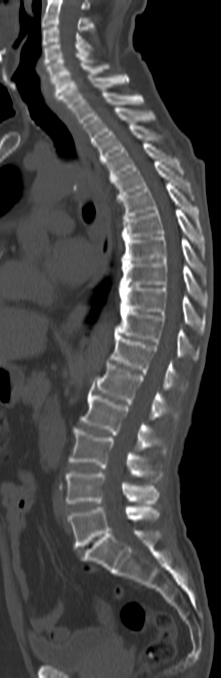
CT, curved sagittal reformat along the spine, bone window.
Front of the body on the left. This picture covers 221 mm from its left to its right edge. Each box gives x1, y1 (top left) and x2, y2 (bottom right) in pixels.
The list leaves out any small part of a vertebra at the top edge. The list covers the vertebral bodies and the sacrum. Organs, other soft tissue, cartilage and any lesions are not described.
Vertebral bodies, top to bottom:
C2: x1=42 y1=0 x2=62 y2=26 (only partly shown)
C3: x1=43 y1=28 x2=59 y2=42
C4: x1=45 y1=45 x2=62 y2=59
C5: x1=49 y1=61 x2=64 y2=76
C6: x1=56 y1=74 x2=71 y2=90
C7: x1=62 y1=88 x2=80 y2=105
T1: x1=75 y1=103 x2=92 y2=119
T2: x1=85 y1=120 x2=105 y2=136
T3: x1=97 y1=135 x2=119 y2=155
T4: x1=107 y1=152 x2=131 y2=174
T5: x1=114 y1=171 x2=143 y2=193
T6: x1=124 y1=191 x2=154 y2=215
T7: x1=124 y1=213 x2=162 y2=236
T8: x1=126 y1=237 x2=165 y2=260
T9: x1=123 y1=262 x2=166 y2=284
T10: x1=123 y1=288 x2=165 y2=311
T11: x1=123 y1=312 x2=162 y2=338
T12: x1=114 y1=339 x2=155 y2=368
L1: x1=98 y1=366 x2=142 y2=400
L2: x1=84 y1=396 x2=126 y2=431
L3: x1=73 y1=432 x2=111 y2=465
L4: x1=67 y1=473 x2=103 y2=503
L5: x1=69 y1=508 x2=107 y2=545
Sacrum and coccyx: x1=82 y1=531 x2=200 y2=665